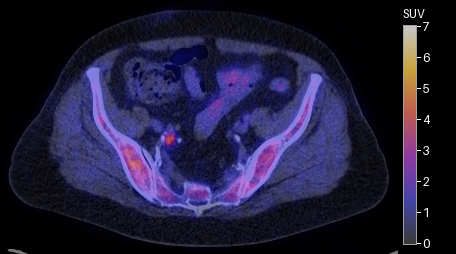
FDG PET/CT, axial slice; PET fused with CT.
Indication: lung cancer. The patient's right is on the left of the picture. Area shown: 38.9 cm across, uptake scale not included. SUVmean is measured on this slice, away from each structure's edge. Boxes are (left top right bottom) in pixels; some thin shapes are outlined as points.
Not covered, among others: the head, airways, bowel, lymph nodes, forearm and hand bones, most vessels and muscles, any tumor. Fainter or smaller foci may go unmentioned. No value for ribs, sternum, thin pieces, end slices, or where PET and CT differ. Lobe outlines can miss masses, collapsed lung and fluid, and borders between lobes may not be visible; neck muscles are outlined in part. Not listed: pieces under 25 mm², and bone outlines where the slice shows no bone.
Pelvis.
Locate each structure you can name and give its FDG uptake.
The left iliac vein is at (237 122 248 132). Right iliac vein at (152 121 162 131). Left paraspinal muscles: (212 209 224 215). Right paraspinal muscles: (174 209 188 214). The left gluteus maximus is at outline 335,164 341,166 342,172 327,191 288,198 254,214 243,214 243,206 274,187, mean SUV 0.8. Right gluteus maximus outline 65,159 84,162 108,176 129,192 147,199 159,214 146,214 74,185 60,171 60,162: mean SUV 0.7. The left gluteus medius is at (274 98 347 178), mean SUV 1.0. Right gluteus medius, outline 69,92 77,95 77,118 85,137 119,162 122,175 111,174 84,158 65,157 55,152 52,146 55,113 61,99, mean SUV 0.8. The left gluteus minimus is at outline 322,86 327,89 328,100 318,125 301,145 289,151 292,142 305,131 315,92, mean SUV 0.9. The right gluteus minimus is at outline 85,82 90,95 91,118 113,152 94,140 81,120 78,95 81,84, mean SUV 0.9. Left iliopsoas muscle outline 305,81 308,82 307,94 290,123 279,134 263,137 251,125 249,115 257,109 276,113: mean SUV 0.9. Right iliopsoas muscle, (101 87 148 135), mean SUV 0.8. Left iliac bone, outline 314,73 321,76 321,81 314,92 304,131 277,158 264,182 251,194 243,194 243,178 249,158 263,142 279,135 294,120 308,94, mean SUV 2.4. Right iliac bone outline 91,67 99,70 97,78 108,120 123,135 133,139 142,152 144,150 142,155 151,172 151,195 148,198 129,182 117,150 95,123 91,81 86,74: mean SUV 2.6. The sacrum is at outline 145,153 156,161 157,166 159,164 157,171 162,180 178,196 185,192 185,183 208,187 212,195 219,195 242,175 238,166 244,167 241,189 244,195 237,205 220,203 203,209 199,215 181,205 162,205 152,197 154,179, mean SUV 2.0.